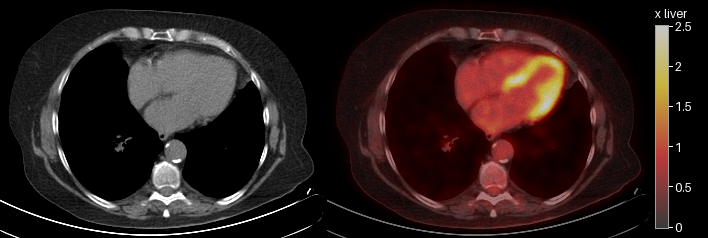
[18F]FDG PET/CT, axial slice; CT on the left, PET fused with CT on the right.
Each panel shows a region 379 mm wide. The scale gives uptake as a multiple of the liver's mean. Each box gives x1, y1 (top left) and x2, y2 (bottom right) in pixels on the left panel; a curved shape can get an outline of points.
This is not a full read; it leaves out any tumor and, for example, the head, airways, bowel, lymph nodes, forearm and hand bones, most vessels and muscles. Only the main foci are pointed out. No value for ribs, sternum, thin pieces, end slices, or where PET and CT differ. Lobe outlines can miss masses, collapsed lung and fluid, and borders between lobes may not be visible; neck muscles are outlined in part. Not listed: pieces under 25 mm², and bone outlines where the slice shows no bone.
Chest.
Left lower lobe, x1=175 y1=83 x2=263 y2=197, mean uptake 0.2 times the liver's. Right lower lobe, x1=59 y1=95 x2=162 y2=199, mean uptake 0.2 times the liver's. The right middle lobe is at x1=60 y1=44 x2=127 y2=105, mean uptake 0.2 times the liver's. Myocardium, outline 212,58 221,58 233,65 236,73 235,86 229,102 219,114 206,121 198,121 196,117 214,108 223,98 229,82 227,68 221,64 212,64 192,82 174,84 197,65, peak above 2.5 times the liver's mean, the top of the scale. Left atrium, x1=145 y1=97 x2=195 y2=131, mean uptake 0.9 times the liver's. Right atrium x1=126 y1=61 x2=163 y2=107: mean uptake 0.8 times the liver's. Left ventricle x1=172 y1=64 x2=228 y2=116: mean uptake 1.1 times the liver's. The right ventricle is at x1=153 y1=50 x2=212 y2=84, mean uptake 0.9 times the liver's. The aorta is at x1=164 y1=139 x2=186 y2=160, mean uptake 0.7 times the liver's. The left deep back muscles are at x1=171 y1=202 x2=206 y2=215, mean uptake 0.3 times the liver's. The right deep back muscles are at x1=126 y1=202 x2=162 y2=215, mean uptake 0.3 times the liver's. Sternum: x1=150 y1=31 x2=172 y2=40. Vertebrae (parts of two levels) x1=153 y1=162 x2=179 y2=188 and x1=142 y1=193 x2=190 y2=204 and x1=164 y1=210 x2=168 y2=216: mean uptake 0.6 times the liver's. Right ribs: x1=58 y1=71 x2=68 y2=92 and x1=53 y1=113 x2=57 y2=133 and x1=59 y1=149 x2=70 y2=172 and x1=88 y1=194 x2=115 y2=207. Left ribs: x1=226 y1=48 x2=234 y2=55 and x1=251 y1=73 x2=259 y2=88 and x1=264 y1=108 x2=268 y2=124 and x1=259 y1=146 x2=267 y2=166 and x1=217 y1=191 x2=243 y2=204.